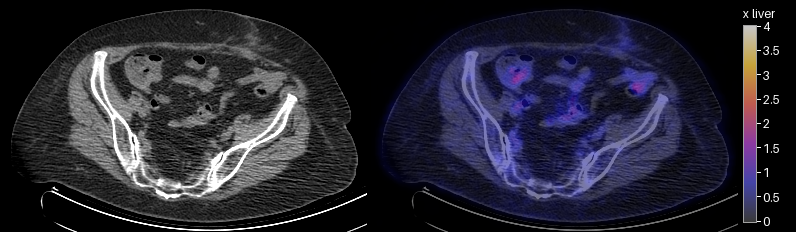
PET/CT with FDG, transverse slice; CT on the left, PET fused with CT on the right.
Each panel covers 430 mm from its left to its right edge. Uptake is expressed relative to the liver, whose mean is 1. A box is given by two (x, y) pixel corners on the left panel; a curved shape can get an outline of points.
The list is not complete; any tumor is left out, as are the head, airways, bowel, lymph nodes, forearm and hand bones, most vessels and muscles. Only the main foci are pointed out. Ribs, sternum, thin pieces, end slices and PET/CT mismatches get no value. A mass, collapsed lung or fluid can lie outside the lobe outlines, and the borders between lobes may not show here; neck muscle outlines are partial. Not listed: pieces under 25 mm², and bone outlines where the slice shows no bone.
The slice passes through the pelvis.
Anatomy and uptake:
Left iliac artery: (227, 127)-(231, 132)
Right iliac artery: (144, 98)-(149, 112)
Left iliac vein: (220, 132)-(230, 141)
Right iliac vein: (139, 108)-(146, 117)
Left gluteus maximus: outline (274, 164) (283, 165) (278, 174) (228, 196) (214, 197) (239, 176); about 0.3 x liver
Right gluteus maximus: outline (73, 125) (89, 130) (97, 138) (109, 156) (129, 177) (133, 184) (131, 186) (119, 180) (72, 143) (70, 128); about 0.3 x liver
Left gluteus medius: outline (300, 115) (308, 123) (305, 145) (300, 153) (241, 169) (252, 155) (288, 136); about 0.3 x liver
Right gluteus medius: (68, 77)-(111, 142); about 0.4 x liver
Left gluteus minimus: outline (293, 111) (295, 118) (289, 130) (271, 143) (255, 149) (262, 142) (276, 136) (285, 127)
Right gluteus minimus: outline (88, 63) (90, 65) (90, 86) (104, 110) (104, 114) (92, 100) (84, 85) (83, 71)
Left iliopsoas muscle: (231, 100)-(283, 142); about 0.3 x liver
Right iliopsoas muscle: (103, 75)-(140, 118); about 0.4 x liver
Left iliac bone: outline (288, 95) (294, 96) (296, 100) (282, 130) (252, 147) (236, 171) (217, 188) (210, 190) (211, 175) (221, 159) (220, 154) (265, 131) (278, 116); about 0.5 x liver
Right iliac bone: outline (98, 51) (106, 53) (102, 74) (107, 99) (132, 134) (134, 159) (129, 171) (122, 165) (116, 153) (111, 118) (91, 87) (93, 55); about 0.6 x liver
Sacrum: outline (134, 139) (138, 142) (144, 174) (151, 180) (163, 179) (182, 186) (193, 186) (211, 160) (218, 157) (209, 177) (209, 191) (200, 196) (183, 193) (166, 198) (151, 186) (137, 184) (131, 172) (136, 158); about 0.5 x liver